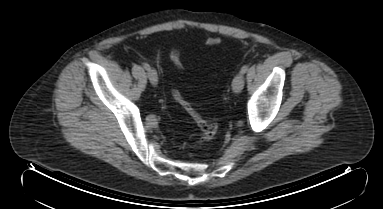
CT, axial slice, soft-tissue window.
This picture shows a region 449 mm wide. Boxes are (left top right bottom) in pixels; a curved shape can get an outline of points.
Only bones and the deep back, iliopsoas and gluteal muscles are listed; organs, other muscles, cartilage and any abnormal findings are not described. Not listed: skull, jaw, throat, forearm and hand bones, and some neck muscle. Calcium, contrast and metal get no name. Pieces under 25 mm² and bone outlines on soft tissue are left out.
The slice passes through the pelvis.
Left ilium at (248 67 284 131). Right ilium at outline 86,62 101,67 112,86 137,108 148,146 146,160 141,160 132,149 116,116 97,94. The sacrum is at outline 150,145 165,160 206,165 207,176 226,165 231,164 231,167 223,176 214,175 190,184 177,177 172,169 166,174 155,170 149,161. Left gluteus maximus: outline 320,126 321,138 314,147 279,158 237,180 229,178 230,173 267,147. Right gluteus maximus at outline 67,128 90,133 109,142 129,158 147,167 156,176 156,180 147,181 133,176 74,146 64,135. Left gluteus medius at outline 314,70 325,73 336,86 336,100 327,110 322,124 268,139 273,129 303,109 308,98 309,76. The right gluteus medius is at (56 72 123 141). Left gluteus minimus at (274 67 304 121). Right gluteus minimus at outline 77,64 82,67 92,88 112,113 113,120 88,100 76,82 73,68. Left iliopsoas: (245 52 291 91). Right iliopsoas: (92 55 145 99).